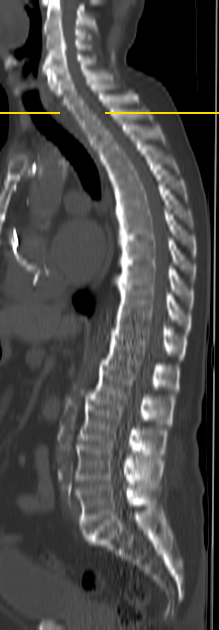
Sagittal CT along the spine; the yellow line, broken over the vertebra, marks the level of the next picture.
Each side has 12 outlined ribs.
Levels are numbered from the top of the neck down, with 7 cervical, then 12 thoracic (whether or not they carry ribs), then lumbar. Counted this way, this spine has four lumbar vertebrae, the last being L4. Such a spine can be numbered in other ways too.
The line crosses the T1 vertebral body.
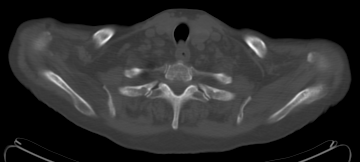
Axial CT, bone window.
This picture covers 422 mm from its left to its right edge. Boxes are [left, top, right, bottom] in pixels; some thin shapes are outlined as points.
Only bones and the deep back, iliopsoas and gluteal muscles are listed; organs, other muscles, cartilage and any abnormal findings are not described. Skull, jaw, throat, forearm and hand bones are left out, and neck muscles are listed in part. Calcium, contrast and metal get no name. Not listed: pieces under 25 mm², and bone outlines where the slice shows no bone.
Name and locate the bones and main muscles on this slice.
Labeled structures:
T1 vertebra: [165, 63, 191, 81] and [170, 95, 180, 102]
Part of T2: outline 160,83 166,84 175,96 179,96 189,85 194,85 196,88 204,95 207,100 205,101 201,101 198,99 190,98 183,101 180,104 179,107 176,128 173,128 172,126 172,122 174,118 174,107 172,103 173,102 180,102 181,99 174,95 170,95 169,96 169,99 164,97 149,98 147,96 147,95 153,89 156,89
Left 1st rib: [213, 73, 232, 83]
Left 2nd rib: [197, 82, 235, 100]
Right 1st rib: [123, 67, 142, 77]
Right 2nd rib: [118, 80, 159, 96]
Left clavicle: [246, 36, 266, 57]
Right clavicle: [93, 28, 112, 46]
Left scapula: outline 311,53 321,55 326,61 328,73 322,93 310,101 296,105 280,118 272,119 271,116 303,87 304,66 and [238, 111, 242, 121]
Right scapula: outline 42,32 48,32 54,43 57,72 90,106 92,113 78,108 66,91 40,74 40,63 33,55 33,47 and [107, 94, 113, 114]
Left deep back muscles: [182, 101, 207, 124]
Right deep back muscles: [145, 99, 170, 123]